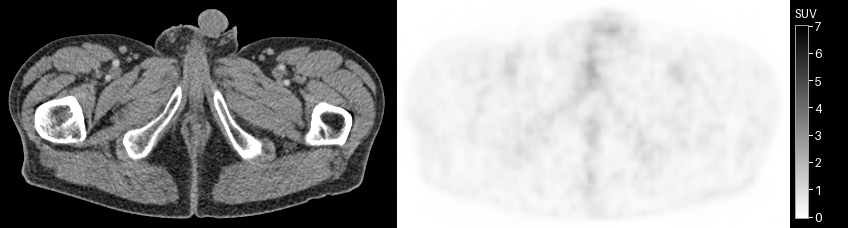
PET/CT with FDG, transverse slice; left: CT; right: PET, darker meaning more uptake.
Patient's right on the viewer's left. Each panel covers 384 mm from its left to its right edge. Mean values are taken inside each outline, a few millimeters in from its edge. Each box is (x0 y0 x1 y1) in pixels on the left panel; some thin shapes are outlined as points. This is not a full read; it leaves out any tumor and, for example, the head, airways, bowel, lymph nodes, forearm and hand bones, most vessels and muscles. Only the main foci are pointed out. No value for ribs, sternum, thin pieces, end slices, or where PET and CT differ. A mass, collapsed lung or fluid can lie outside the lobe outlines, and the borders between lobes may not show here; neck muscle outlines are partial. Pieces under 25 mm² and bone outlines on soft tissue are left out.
Pelvis.
[{"structure": "left gluteus maximus", "location": "(216 150 341 202)", "uptake": "SUVmean about 0.3"}, {"structure": "right gluteus maximus", "location": "(42 149 175 202)", "uptake": "SUVmean about 0.3"}, {"structure": "right iliopsoas", "location": "(76 84 93 103)"}, {"structure": "left inferior pubic (ischiopubic) ramus and ischium", "location": "outline 214,90 221,93 233,122 259,141 259,154 246,159 234,148 214,105", "uptake": "SUVmean about 0.8"}, {"structure": "right inferior pubic (ischiopubic) ramus and ischium", "location": "outline 177,87 181,89 181,99 152,148 145,156 136,159 129,156 123,145 126,133 141,129 161,115", "uptake": "SUVmean about 0.7"}, {"structure": "left femur", "location": "(306 102 351 144)", "uptake": "SUVmean about 0.3"}, {"structure": "right femur", "location": "(34 96 85 142)", "uptake": "SUVmean about 0.4"}]